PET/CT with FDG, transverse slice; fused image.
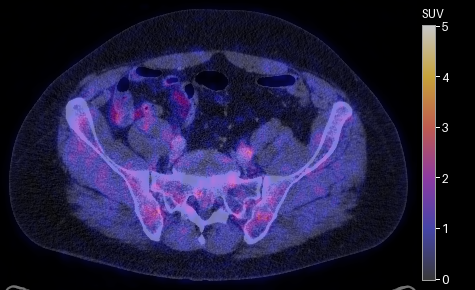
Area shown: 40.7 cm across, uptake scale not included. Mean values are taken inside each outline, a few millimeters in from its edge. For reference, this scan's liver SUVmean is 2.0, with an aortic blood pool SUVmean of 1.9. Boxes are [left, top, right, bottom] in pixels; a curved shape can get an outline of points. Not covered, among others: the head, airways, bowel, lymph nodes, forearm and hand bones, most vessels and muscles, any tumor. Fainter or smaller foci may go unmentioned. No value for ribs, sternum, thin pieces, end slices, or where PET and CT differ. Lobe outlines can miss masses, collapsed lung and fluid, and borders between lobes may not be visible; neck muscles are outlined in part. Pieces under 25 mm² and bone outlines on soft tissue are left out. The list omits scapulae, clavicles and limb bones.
The slice passes through the pelvis.
The left iliac artery is at [240, 148, 251, 158]. Right iliac artery at [172, 136, 185, 147]. Left iliac vein at [237, 153, 248, 165]. Right iliac vein at [168, 148, 182, 159]. Left paraspinal muscles, [208, 223, 239, 252], mean SUV 0.9. Right paraspinal muscles [165, 217, 196, 249]: mean SUV 1.0. The left gluteus maximus is at [266, 194, 353, 249], mean SUV 0.7. Right gluteus maximus [68, 186, 137, 241]: mean SUV 0.8. Left gluteus medius outline 354,126 359,128 364,139 361,176 351,184 329,190 293,210 283,210 286,199 298,183 327,168 340,156: mean SUV 0.9. The right gluteus medius is at outline 60,126 68,129 87,152 125,186 131,197 130,205 120,204 96,188 81,184 68,172 58,155, mean SUV 1.1. The left iliopsoas muscle is at [251, 109, 330, 173], mean SUV 0.8. Right iliopsoas muscle [94, 116, 171, 167]: mean SUV 0.8. Left pelvic bone, outline 337,102 347,103 351,115 342,125 333,152 288,188 265,235 248,244 243,228 251,218 252,208 261,199 263,179 266,176 288,176 314,156, mean SUV 1.4. Right pelvic bone, outline 78,97 87,105 97,141 108,156 123,168 148,171 148,192 159,205 162,216 162,227 156,241 143,230 123,177 89,147 64,118 66,105, mean SUV 1.4. Sacrum, [151, 171, 260, 232], mean SUV 1.3.